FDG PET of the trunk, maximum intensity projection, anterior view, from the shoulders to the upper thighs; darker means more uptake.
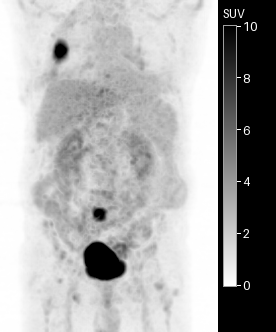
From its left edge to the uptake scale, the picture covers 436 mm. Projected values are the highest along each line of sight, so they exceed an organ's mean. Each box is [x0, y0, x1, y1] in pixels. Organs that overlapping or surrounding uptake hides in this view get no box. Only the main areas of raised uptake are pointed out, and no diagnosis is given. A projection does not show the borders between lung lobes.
Liver, [34, 78, 134, 159], projected value about SUV 3.4. Spleen, [124, 91, 181, 150], projected value about SUV 2.8. Right kidney, [50, 132, 86, 183], peak SUV 5.6 in this picture. Left kidney, [124, 134, 160, 182], peak SUV 5.6 in this picture. Urinary bladder [82, 239, 129, 282]: peak above SUV 10, the top of the scale.
Focal uptake in the chest, right of the midline, at [51, 38, 69, 65]: peak above SUV 10, the top of the scale. Focal uptake over the spine, at [91, 205, 108, 222]: peak above SUV 10, the top of the scale. There is a focus of increased uptake over the spine (peak SUV 5.1 in this picture), at [100, 190, 113, 200]. There is a focus of increased uptake over the right hip bone (peak SUV 4.9 in this picture), at [77, 224, 83, 232]. Focal uptake over the liver, at [99, 101, 103, 107]: peak SUV 4.7 in this picture. A focus of increased uptake lies in the chest, right of the midline, at [51, 70, 57, 77]; peak SUV 4.0 in this picture.
Further increased uptake at [64, 146, 90, 174] (peak SUV 5.5 in this picture) lies outside the named organs, though on this projection it may overlap them. There is also increased uptake at [122, 236, 132, 247] on this projection (peak SUV 4.8 in this picture).